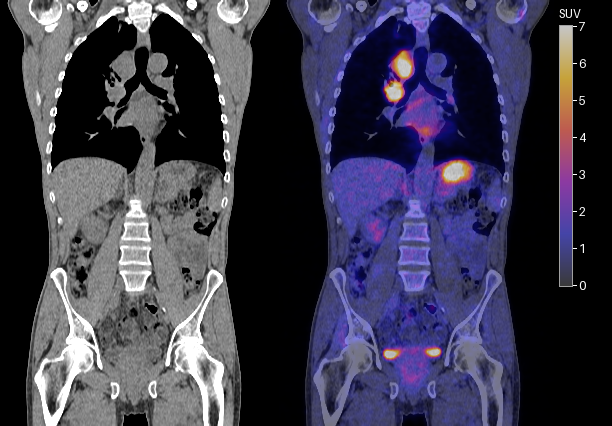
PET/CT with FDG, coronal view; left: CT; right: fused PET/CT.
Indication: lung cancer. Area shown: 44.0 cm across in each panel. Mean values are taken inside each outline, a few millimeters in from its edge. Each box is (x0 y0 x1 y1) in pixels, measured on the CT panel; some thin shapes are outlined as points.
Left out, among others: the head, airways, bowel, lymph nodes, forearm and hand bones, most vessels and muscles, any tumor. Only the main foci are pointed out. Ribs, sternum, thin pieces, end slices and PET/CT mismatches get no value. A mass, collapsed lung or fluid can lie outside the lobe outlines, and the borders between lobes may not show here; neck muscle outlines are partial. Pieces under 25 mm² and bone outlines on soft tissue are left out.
The plane lies in the middle of the trunk.
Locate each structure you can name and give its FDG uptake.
[{"structure": "left adrenal gland", "location": "(155 190 159 202)"}, {"structure": "right adrenal gland", "location": "(114 178 121 198)"}, {"structure": "urinary bladder", "location": "(105 345 161 359)", "uptake": "peak over SUV 7, where the scale ends"}, {"structure": "right kidney", "location": "(80 214 106 243)", "uptake": "SUVmean about 1.9, above the liver"}, {"structure": "liver", "location": "(52 158 122 237)", "uptake": "SUVmean about 1.5"}, {"structure": "left lower lobe", "location": "(155 94 225 174)", "uptake": "SUVmean about 0.3, well below the liver"}, {"structure": "right lower lobe", "location": "(51 98 141 168)", "uptake": "SUVmean about 0.3, well below the liver"}, {"structure": "left upper lobe", "location": "(151 15 217 98)", "uptake": "SUVmean about 0.4, well below the liver"}, {"structure": "right upper lobe", "location": "(59 17 134 98)", "uptake": "SUVmean about 0.4, well below the liver"}, {"structure": "pancreas", "location": "(163 186 176 198)", "uptake": "SUVmean about 2.1, above the liver"}, {"structure": "spleen", "location": "(207 178 221 211)", "uptake": "SUVmean about 1.3, similar to the liver"}, {"structure": "stomach", "location": "(159 160 195 187)", "uptake": "SUVmean about 6.7; in or next to it: peak over SUV 7, where the scale ends"}, {"structure": "left atrium", "location": "(126 101 156 132)", "uptake": "SUVmean about 1.9, above the liver"}, {"structure": "aorta", "location": "(134 143 155 196) and (149 54 166 72)", "uptake": "SUVmean about 1.3, similar to the liver"}, {"structure": "left iliac artery", "location": "outline 152,285 157,289 159,296 164,302 165,311 163,311 162,306 160,305 155,296 155,293 152,290"}, {"structure": "right iliac artery", "location": "(110 295 117 307)"}, {"structure": "left iliac vein", "location": "(145 283 152 294) and (163 313 168 324)"}, {"structure": "right iliac vein", "location": "outline 118,276 122,280 119,292 110,302 106,314 103,320 101,320 99,315 108,301", "uptake": "SUVmean about 0.8, below the liver"}, {"structure": "pulmonary artery", "location": "(155 79 174 95) and (116 96 122 100)"}, {"structure": "left gluteus medius", "location": "(213 285 230 354)", "uptake": "SUVmean about 0.8"}, {"structure": "right gluteus medius", "location": "(32 283 56 361)", "uptake": "SUVmean about 0.8"}, {"structure": "left gluteus minimus", "location": "(202 302 218 354)", "uptake": "SUVmean about 1.0"}, {"structure": "right gluteus minimus", "location": "outline 57,298 60,298 64,306 68,317 68,327 64,341 51,356 45,357 54,341 55,332 59,326", "uptake": "SUVmean about 1.4"}, {"structure": "left iliopsoas", "location": "outline 154,221 159,227 164,249 176,266 182,299 186,300 193,293 197,293 203,281 206,283 202,299 183,320 176,324 172,322 167,312 156,280 152,256 154,243 152,225", "uptake": "SUVmean about 0.7"}, {"structure": "right iliopsoas", "location": "(68 220 119 322)", "uptake": "SUVmean about 0.9"}, {"structure": "left ilium and acetabulum", "location": "outline 212,268 219,272 222,280 204,306 198,325 202,340 200,346 197,344 184,344 176,352 171,353 169,363 165,365 167,349 172,334 177,325 195,311 195,308 198,307 198,304 205,296 207,274", "uptake": "SUVmean about 0.9"}, {"structure": "left inferior pubic (ischiopubic) ramus", "location": "(148 381 156 397)", "uptake": "SUVmean about 0.9"}, {"structure": "right ilium and acetabulum", "location": "outline 55,268 62,268 65,274 65,292 70,305 92,328 101,369 97,365 96,358 92,354 90,356 84,348 68,346 66,338 71,329 68,313 59,289 55,286 55,281 50,277 52,270", "uptake": "SUVmean about 0.9"}, {"structure": "right inferior pubic (ischiopubic) ramus", "location": "(111 381 119 399)"}, {"structure": "left clavicle", "location": "(187 0 195 8)"}, {"structure": "right clavicle", "location": "(77 0 86 10)"}, {"structure": "left femur", "location": "(174 342 223 425)", "uptake": "SUVmean about 0.4"}, {"structure": "right femur", "location": "(35 343 92 425)", "uptake": "SUVmean about 0.4"}, {"structure": "left humerus", "location": "(217 0 247 22)", "uptake": "SUVmean about 0.6"}, {"structure": "right humerus", "location": "(29 0 61 25)", "uptake": "SUVmean about 0.4"}, {"structure": "right scapula", "location": "(45 23 56 31) and (37 92 39 102) and (67 4 71 8)"}, {"structure": "vertebrae (parts of 7 levels)", "location": "(116 0 129 1) and (132 0 144 5) and (128 4 150 20) and (134 19 148 31) and (127 201 144 217) and (121 221 150 239) and (120 246 150 264) and (120 270 150 290)", "uptake": "SUVmean about 1.6"}, {"structure": "right ribs", "location": "outline 114,8 122,8 123,10 121,12 111,14 104,22 96,27 97,21 101,17 107,15 110,12 110,9 and (126 17 129 22) and (74 38 84 44) and (65 54 70 61) and (59 71 64 80) and (55 88 60 97) and (50 109 56 115) and (49 124 54 134) and (46 143 51 153) and (47 163 50 174) and (50 191 54 202) and (57 218 60 220)"}, {"structure": "left ribs", "location": "outline 160,4 164,4 165,8 169,9 175,15 178,15 182,23 177,22 172,16 170,16 164,7 160,10 159,8 157,8 157,6 159,6 and (152 13 155 18) and (191 34 201 42) and (207 54 213 63) and (214 75 219 83) and (219 96 223 104) and (221 114 225 123) and (223 131 227 142) and (224 150 229 160) and (224 173 228 181) and (222 197 226 207)"}]
Increased uptake in or close to the urinary bladder lies at (104 349 120 357) and (146 347 161 356); brightest of these: peak over SUV 7, where the scale ends.
Increased uptake in the right lung field, in or next to the right upper lobe covers (104 49 134 102) (peak over SUV 7, where the scale ends).